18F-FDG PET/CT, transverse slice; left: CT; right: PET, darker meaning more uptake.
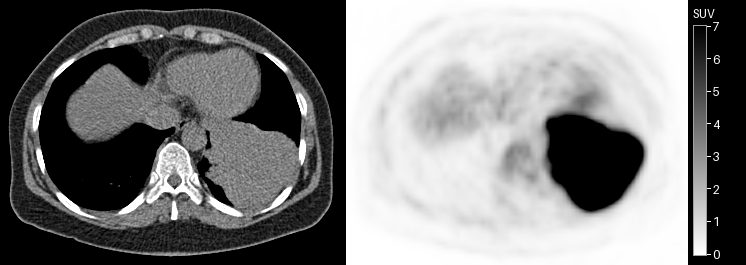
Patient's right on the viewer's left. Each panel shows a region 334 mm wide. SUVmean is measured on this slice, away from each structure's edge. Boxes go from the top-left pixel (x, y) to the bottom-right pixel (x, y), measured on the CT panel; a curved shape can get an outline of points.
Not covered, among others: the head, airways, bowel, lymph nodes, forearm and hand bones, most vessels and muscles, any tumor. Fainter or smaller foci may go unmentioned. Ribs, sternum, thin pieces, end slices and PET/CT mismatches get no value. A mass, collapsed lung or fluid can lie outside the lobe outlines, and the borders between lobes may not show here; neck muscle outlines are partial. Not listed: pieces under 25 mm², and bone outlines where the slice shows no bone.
Lower chest and upper abdomen.
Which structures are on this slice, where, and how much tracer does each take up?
Liver, (69, 66) to (151, 137), SUVmean about 2.1. Left lower lobe (238, 86) to (300, 150) and outline (202, 158) (207, 162) (208, 176) (219, 185) (230, 203) (221, 202) (210, 191) (198, 169) (198, 163) and (268, 159) to (294, 200): SUVmean about 0.8. The right lower lobe is at (39, 84) to (174, 209), SUVmean about 0.5. The right middle lobe is at (52, 47) to (148, 88), SUVmean about 0.4. Left upper lobe: (258, 55) to (291, 92). The myocardium is at outline (233, 49) (248, 53) (257, 64) (262, 76) (260, 91) (254, 105) (243, 114) (231, 119) (212, 119) (199, 111) (195, 96) (215, 64), SUVmean about 2.1. Left ventricle, (212, 56) to (254, 108), SUVmean about 2.1. Right ventricle (162, 50) to (228, 95): SUVmean about 1.4. Aorta (181, 127) to (206, 151): SUVmean about 1.8. Inferior vena cava, (144, 104) to (178, 129), SUVmean about 1.7. The left deep back muscles are at (178, 198) to (225, 225), SUVmean about 0.8. Right deep back muscles, (127, 198) to (169, 223), SUVmean about 0.9. The vertebrae (parts of two levels) are at (147, 143) to (200, 203) and (172, 201) to (177, 219), SUVmean about 2.6. Right ribs at (53, 60) to (72, 79) and (33, 107) to (40, 129) and (36, 149) to (44, 172) and (151, 173) to (156, 183) and (58, 193) to (95, 219) and (118, 195) to (144, 214). The left ribs are at (266, 53) to (286, 71) and (296, 95) to (306, 115) and (299, 140) to (305, 165) and (191, 174) to (197, 185) and (261, 189) to (289, 212) and (209, 196) to (238, 216).
Increased uptake in the chest, left of the midline, next to the left lower lobe covers (197, 120) to (298, 212) (peak over SUV 7, where the scale ends).